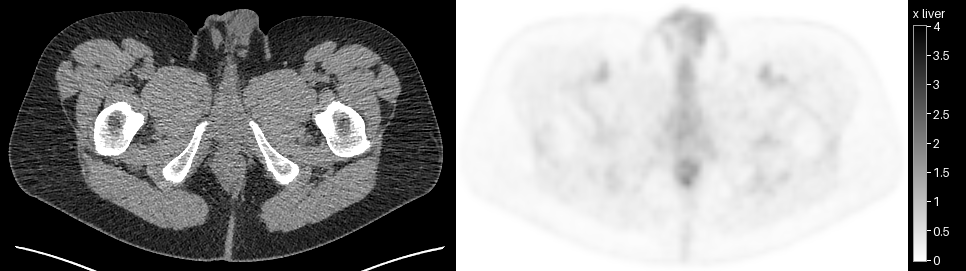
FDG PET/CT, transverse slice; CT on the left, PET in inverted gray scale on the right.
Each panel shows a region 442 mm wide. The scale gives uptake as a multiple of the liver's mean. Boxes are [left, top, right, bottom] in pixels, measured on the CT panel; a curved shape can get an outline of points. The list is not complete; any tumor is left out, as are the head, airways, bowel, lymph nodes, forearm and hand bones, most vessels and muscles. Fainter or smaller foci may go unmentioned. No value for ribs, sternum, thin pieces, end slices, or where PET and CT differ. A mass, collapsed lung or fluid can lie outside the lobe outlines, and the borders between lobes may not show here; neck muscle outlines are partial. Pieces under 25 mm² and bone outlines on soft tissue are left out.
Pelvic level.
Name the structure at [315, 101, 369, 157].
Left femur, about 0.2 x liver.
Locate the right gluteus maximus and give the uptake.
At [83, 159, 205, 227]; about 0.3 x liver.
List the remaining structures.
Left gluteus maximus: [263, 160, 374, 230]; about 0.3 x liver
Right femur: [93, 101, 143, 155]; about 0.2 x liver
Right ischiopubic ramus and ischium: outline 202,122 207,124 187,173 179,182 168,181 163,176 163,168 188,147 195,128; about 0.4 x liver
Left iliopsoas muscle: [320, 92, 331, 105]
Left ischiopubic ramus and ischium: outline 249,120 256,123 278,154 299,169 287,184 277,181 269,170; about 0.3 x liver